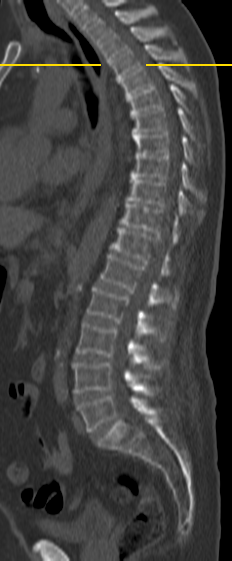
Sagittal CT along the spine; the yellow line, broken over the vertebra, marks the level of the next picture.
Level: T4.
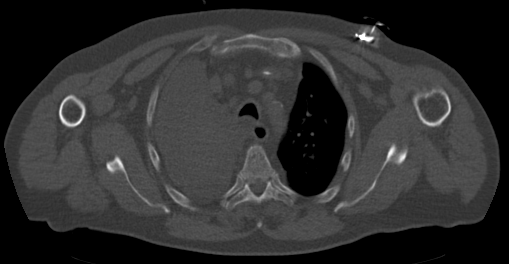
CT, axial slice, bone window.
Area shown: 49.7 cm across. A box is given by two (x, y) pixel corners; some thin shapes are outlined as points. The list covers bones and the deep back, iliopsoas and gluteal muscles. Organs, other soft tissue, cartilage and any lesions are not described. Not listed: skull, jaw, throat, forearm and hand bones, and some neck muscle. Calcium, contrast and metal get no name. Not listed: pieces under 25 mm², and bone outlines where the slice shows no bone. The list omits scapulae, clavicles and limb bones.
The T4 vertebra is at (239, 146)-(274, 179). The part of T5 is at outline (267, 183) (287, 196) (292, 205) (270, 197) (260, 202) (244, 200) (231, 209) (226, 208) (227, 201) (240, 192) (245, 184) (258, 198). The left 1st rib is at (292, 44)-(300, 55). Left 2nd rib: (311, 50)-(336, 83). Left 3rd rib: (348, 116)-(353, 137). The left 4th rib is at (341, 151)-(350, 170). Left 5th rib at (317, 187)-(337, 201) and (274, 174)-(294, 195). The right 2nd rib is at (188, 42)-(202, 52). Right 3rd rib: (147, 90)-(157, 126). The right 4th rib is at (149, 144)-(159, 170). Right 5th rib: (166, 185)-(197, 209) and (224, 177)-(240, 198). The sternum is at (222, 33)-(278, 53). Left deep back muscles at (263, 201)-(294, 224). Right deep back muscles at (221, 204)-(254, 229).